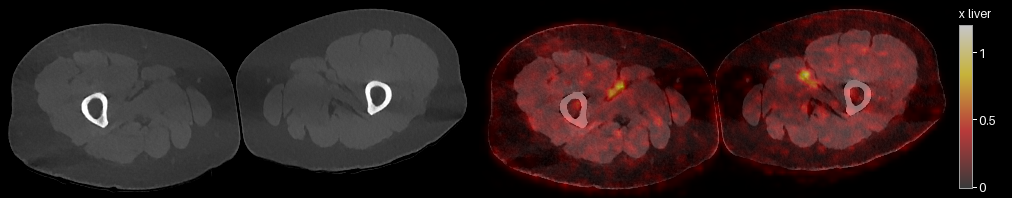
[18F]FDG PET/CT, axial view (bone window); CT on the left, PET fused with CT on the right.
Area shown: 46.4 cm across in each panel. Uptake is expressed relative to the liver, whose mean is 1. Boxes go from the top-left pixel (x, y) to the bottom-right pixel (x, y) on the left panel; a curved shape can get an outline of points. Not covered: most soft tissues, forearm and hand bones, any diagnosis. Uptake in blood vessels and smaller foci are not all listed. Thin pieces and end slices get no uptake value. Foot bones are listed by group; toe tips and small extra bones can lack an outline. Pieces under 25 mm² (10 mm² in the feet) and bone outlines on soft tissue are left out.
Thigh level.
| Structure | Location | Uptake |
|---|---|---|
| left femur | (365, 79) to (392, 113) | mean uptake 0.2 times the liver's |
| right femur | (81, 90) to (108, 127) | mean uptake 0.2 times the liver's |